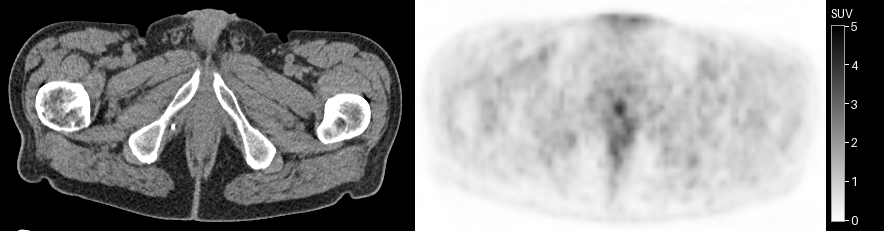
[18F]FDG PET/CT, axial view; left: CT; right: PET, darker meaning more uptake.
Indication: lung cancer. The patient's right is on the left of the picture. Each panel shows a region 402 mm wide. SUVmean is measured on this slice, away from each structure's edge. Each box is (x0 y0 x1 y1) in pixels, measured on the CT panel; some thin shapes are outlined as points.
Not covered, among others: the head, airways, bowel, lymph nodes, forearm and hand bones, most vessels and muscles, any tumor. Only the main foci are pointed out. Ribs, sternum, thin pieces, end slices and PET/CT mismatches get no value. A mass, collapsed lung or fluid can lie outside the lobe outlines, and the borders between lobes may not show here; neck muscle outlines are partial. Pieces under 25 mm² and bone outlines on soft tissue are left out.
Pelvic level.
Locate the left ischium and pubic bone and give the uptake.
Outline 215,71 233,93 249,126 273,145 273,158 265,167 255,169 247,163 243,140 215,93 212,84; SUVmean 1.3.
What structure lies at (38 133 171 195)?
Right gluteus maximus, SUVmean 0.7.
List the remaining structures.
Left femur: (317 93 370 143); SUVmean 1.0
Right iliopsoas: (84 71 102 92)
Right femur: (35 81 89 131); SUVmean 0.9
Left gluteus maximus: (227 148 362 203); SUVmean 0.7
Right ischium and pubic bone: outline 197,70 199,83 196,90 169,117 156,158 149,163 141,161 133,153 129,137 159,119 178,90; SUVmean 1.4